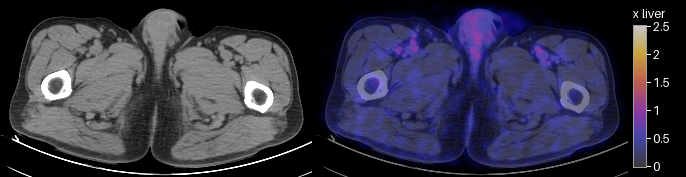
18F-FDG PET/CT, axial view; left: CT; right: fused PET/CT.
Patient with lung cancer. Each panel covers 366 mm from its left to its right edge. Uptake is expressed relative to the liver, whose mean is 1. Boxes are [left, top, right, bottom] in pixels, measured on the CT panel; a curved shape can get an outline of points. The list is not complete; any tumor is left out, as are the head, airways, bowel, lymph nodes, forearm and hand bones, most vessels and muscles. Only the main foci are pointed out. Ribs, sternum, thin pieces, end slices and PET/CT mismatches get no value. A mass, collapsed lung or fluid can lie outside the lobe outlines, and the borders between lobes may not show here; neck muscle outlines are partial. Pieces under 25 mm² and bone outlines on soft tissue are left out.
Upper thighs.
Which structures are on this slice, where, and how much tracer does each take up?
Left gluteus maximus [177, 118, 279, 157]: mean uptake 0.2 times the liver's. Right gluteus maximus [28, 107, 120, 151]: mean uptake 0.3 times the liver's. Left femur, [244, 81, 273, 112], mean uptake 0.3 times the liver's. The right femur is at [41, 70, 71, 99], mean uptake 0.4 times the liver's.